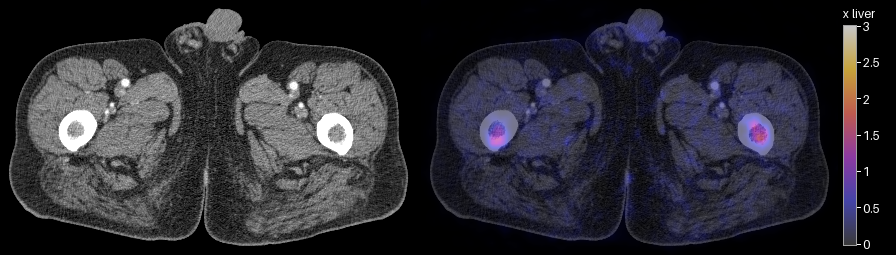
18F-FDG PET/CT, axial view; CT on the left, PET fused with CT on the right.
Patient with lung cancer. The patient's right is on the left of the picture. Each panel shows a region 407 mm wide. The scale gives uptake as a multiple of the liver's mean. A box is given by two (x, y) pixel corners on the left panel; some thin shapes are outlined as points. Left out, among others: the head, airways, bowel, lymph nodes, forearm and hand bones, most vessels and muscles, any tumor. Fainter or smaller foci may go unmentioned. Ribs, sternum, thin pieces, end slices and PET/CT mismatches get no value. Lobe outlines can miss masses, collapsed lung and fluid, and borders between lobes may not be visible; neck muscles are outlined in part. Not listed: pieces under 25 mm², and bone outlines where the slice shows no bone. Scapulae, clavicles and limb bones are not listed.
Upper thighs.
Anatomy and uptake:
- Left gluteus maximus: (254, 167)-(362, 228); mean uptake 0.1 times the liver's
- Right gluteus maximus: (48, 167)-(147, 222); mean uptake 0.1 times the liver's